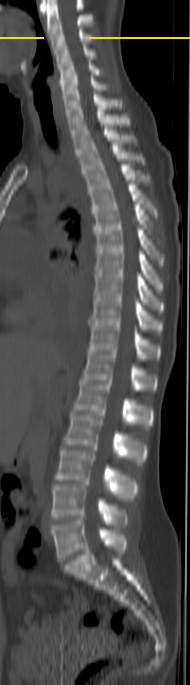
Sagittal CT along the spine; the yellow line, broken over the vertebra, marks the level of the next picture.
The line runs through the body of C3.
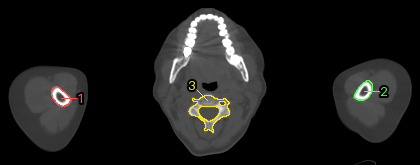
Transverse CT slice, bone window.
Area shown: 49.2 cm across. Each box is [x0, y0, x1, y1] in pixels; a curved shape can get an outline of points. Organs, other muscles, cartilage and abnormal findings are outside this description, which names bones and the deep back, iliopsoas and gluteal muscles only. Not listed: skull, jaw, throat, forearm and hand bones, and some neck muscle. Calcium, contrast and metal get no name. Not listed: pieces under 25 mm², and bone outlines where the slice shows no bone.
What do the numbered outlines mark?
1: right humerus
2: left humerus
3: C3 vertebra